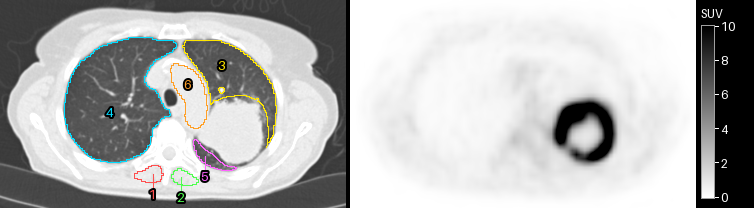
[18F]FDG PET/CT, axial slice (lung window); left: CT; right: PET, darker meaning more uptake.
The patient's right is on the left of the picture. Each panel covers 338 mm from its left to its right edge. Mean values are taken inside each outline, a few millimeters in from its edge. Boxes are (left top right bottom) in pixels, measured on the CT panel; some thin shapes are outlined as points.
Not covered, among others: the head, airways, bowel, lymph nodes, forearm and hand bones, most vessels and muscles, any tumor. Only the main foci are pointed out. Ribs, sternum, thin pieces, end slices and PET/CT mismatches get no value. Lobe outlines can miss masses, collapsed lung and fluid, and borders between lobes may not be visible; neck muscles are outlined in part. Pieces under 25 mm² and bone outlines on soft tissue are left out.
Chest.
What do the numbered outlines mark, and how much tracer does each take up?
1: right paraspinal muscles, mean SUV 0.7
2: left paraspinal muscles, mean SUV 0.9
3: upper lobe of the left lung, mean SUV 0.5
4: upper lobe of the right lung, mean SUV 0.3
5: lower lobe of the left lung
6: aorta, mean SUV 1.0
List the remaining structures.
Left scapula: outline 304,122 310,123 311,127 296,140 283,161 269,171 256,186 255,183 264,172 274,166 287,153 297,130
Right scapula: outline 31,113 39,117 51,144 73,166 81,178 78,178 50,147 42,131 32,123
Sternum: (160 24 189 38)
Vertebrae (parts of two levels): (161 120 183 133) and outline 165,126 183,134 181,153 200,170 198,175 181,164 156,161 143,169 136,169 137,163 156,152 157,133 and (164 168 170 184)
Right ribs: (110 29 135 39) and (65 59 78 79) and (57 109 66 138) and (148 139 155 154) and (76 154 109 170) and (134 159 140 165)
Left ribs: (223 37 246 50) and (273 79 283 104) and (268 133 280 155) and (184 140 202 170) and (228 166 256 179)
Increased uptake in the chest, left of the midline, next to the upper lobe of the left lung and the lower lobe of the left lung covers (197 97 267 165) (peak above the display maximum of SUV 10).